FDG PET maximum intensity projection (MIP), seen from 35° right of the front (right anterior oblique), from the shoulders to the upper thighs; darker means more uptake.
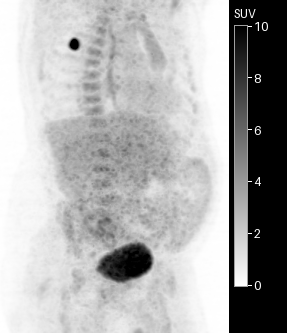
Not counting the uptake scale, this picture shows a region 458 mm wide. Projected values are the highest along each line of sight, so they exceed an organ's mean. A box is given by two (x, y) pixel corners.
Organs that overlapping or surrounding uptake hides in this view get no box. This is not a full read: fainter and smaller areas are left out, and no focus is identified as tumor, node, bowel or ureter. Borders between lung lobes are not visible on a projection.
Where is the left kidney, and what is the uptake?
At (113, 140)-(152, 194); peak SUV 5.9 in this picture.
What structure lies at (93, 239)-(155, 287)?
Urinary bladder, peak above SUV 10, the top of the scale.
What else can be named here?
Heart: (106, 65)-(186, 116); peak SUV 3.8 in this picture
Right kidney: (53, 130)-(90, 185); peak SUV 4.6 in this picture
Liver: (42, 107)-(166, 210); projected value about SUV 3.2
Focal uptake in the right lung field, in or next to the right upper lobe, at (67, 37)-(81, 50): peak above SUV 10, the top of the scale. There is a focus of increased uptake over the spine (peak SUV 5.9 in this picture), at (90, 148)-(111, 158). A focus of increased uptake lies in the chest, left of the midline, at (108, 44)-(117, 60); peak SUV 5.0 in this picture. There is a focus of increased uptake in the chest, near the midline (peak SUV 4.4 in this picture), at (106, 68)-(116, 95).
Further increased uptake at (86, 216)-(112, 243), (77, 205)-(83, 212) and (108, 223)-(117, 231) (highest among them: peak SUV 6.6 in this picture) lies outside the named organs, though on this projection it may overlap them.